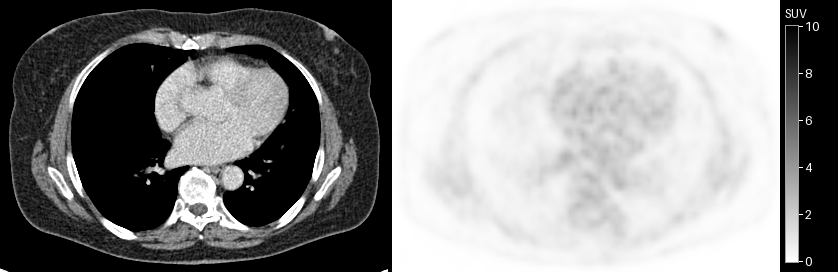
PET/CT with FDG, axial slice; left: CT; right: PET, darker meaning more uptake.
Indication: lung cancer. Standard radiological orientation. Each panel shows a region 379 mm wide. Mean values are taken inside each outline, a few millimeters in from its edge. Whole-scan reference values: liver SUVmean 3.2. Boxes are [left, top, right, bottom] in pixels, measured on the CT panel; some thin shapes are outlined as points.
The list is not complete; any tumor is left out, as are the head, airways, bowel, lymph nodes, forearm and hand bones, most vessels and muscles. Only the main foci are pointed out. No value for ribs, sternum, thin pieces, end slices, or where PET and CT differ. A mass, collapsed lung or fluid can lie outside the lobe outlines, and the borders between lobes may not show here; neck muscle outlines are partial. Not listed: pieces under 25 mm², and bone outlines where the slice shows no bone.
The slice passes through the chest.
On this slice:
- Left lower lobe: [223, 130, 318, 226]; SUVmean about 0.7, well below the liver
- Right lower lobe: [73, 128, 187, 230]; SUVmean about 0.6, well below the liver
- Right middle lobe: [73, 43, 192, 139]; SUVmean about 0.6, well below the liver
- Left upper lobe: outline 234,47 270,48 303,74 318,105 318,133 294,129 268,138 285,121 290,107 290,87 284,76 266,59 230,49; SUVmean about 0.4, well below the liver
- Myocardium: outline 260,68 272,68 286,80 289,107 281,124 267,138 258,144 250,144 250,139 267,126 279,106 276,82 269,76 260,76 238,104 225,101 223,96 243,77; SUVmean about 1.4, below the liver
- Left atrium: [177, 120, 249, 162]; SUVmean about 1.9, below the liver
- Right atrium: [154, 71, 189, 132]; SUVmean about 1.8, below the liver
- Left ventricle: [220, 77, 279, 138]; SUVmean about 1.8, below the liver
- Right ventricle: [183, 57, 255, 95]; SUVmean about 1.5, below the liver
- Aorta: [182, 93, 215, 115] and [222, 165, 242, 190]; SUVmean about 2.1, below the liver
- Left deep back muscles: [205, 224, 238, 241]; SUVmean about 1.3
- Right deep back muscles: [162, 224, 195, 241]; SUVmean about 0.9
- Left scapula: [315, 167, 340, 200]
- Right scapula: [48, 167, 72, 198]
- Sternum: [182, 39, 199, 49]
- Vertebrae (parts of two levels): [180, 168, 215, 216] and [182, 210, 193, 216] and [182, 216, 218, 229]
- Right ribs: outline 103,53 105,55 82,80 72,106 70,106 71,93 80,74 and [68, 157, 82, 196] and [169, 200, 183, 223] and [105, 220, 136, 238]
- Left ribs: [285, 56, 321, 102] and [313, 151, 323, 181] and outline 218,198 226,211 244,229 231,227 223,220 215,209 and [274, 199, 303, 229]